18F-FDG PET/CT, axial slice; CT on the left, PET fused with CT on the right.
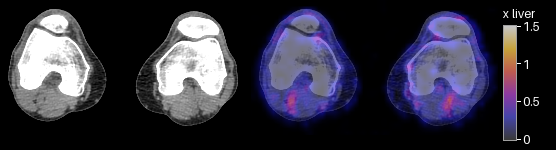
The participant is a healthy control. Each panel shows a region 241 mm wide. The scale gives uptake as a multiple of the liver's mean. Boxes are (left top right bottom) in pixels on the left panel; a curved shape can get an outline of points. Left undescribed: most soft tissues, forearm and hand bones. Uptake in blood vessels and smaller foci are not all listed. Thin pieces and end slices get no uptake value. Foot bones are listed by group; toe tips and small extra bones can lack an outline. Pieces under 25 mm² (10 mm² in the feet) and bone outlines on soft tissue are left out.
Knee region.
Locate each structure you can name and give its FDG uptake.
[{"structure": "left femur", "location": "(156 37 226 95)", "uptake": "mean uptake 0.1 times the liver's"}, {"structure": "right femur", "location": "(18 28 88 96)", "uptake": "mean uptake 0.1 times the liver's"}, {"structure": "left patella", "location": "(178 16 218 37)", "uptake": "mean uptake 0.1 times the liver's"}, {"structure": "right patella", "location": "(40 14 68 31)", "uptake": "mean uptake 0.1 times the liver's"}]